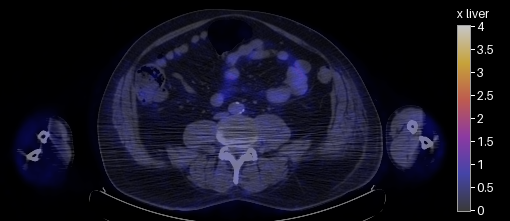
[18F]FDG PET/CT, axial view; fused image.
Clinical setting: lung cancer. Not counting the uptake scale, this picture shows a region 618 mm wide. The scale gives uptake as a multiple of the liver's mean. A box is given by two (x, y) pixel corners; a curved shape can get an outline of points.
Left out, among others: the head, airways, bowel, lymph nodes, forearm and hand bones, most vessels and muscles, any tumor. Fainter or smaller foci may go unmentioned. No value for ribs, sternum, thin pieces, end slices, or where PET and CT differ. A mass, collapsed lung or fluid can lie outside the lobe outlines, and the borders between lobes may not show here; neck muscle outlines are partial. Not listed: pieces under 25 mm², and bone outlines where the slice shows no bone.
Abdominal level.
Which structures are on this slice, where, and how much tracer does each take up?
Aorta: (228, 103)-(241, 111). Left common iliac artery at (240, 107)-(243, 111). Inferior vena cava at (214, 111)-(225, 118). The left deep back muscles are at (242, 159)-(285, 191), mean uptake 0.3 times the liver's. The right deep back muscles are at (190, 160)-(231, 190), mean uptake 0.3 times the liver's. Left psoas, (258, 115)-(288, 145), mean uptake 0.3 times the liver's. Right psoas, (184, 121)-(215, 148), mean uptake 0.3 times the liver's. Vertebrae (parts of two levels) at (217, 134)-(224, 143) and (219, 147)-(226, 158) and (248, 149)-(256, 159) and outline (225, 153) (228, 153) (235, 161) (238, 161) (245, 154) (249, 154) (252, 158) (244, 160) (239, 166) (236, 183) (233, 180) (234, 167) (228, 159) (224, 158).